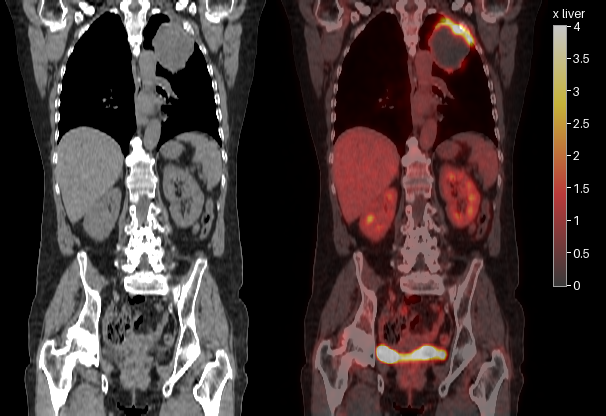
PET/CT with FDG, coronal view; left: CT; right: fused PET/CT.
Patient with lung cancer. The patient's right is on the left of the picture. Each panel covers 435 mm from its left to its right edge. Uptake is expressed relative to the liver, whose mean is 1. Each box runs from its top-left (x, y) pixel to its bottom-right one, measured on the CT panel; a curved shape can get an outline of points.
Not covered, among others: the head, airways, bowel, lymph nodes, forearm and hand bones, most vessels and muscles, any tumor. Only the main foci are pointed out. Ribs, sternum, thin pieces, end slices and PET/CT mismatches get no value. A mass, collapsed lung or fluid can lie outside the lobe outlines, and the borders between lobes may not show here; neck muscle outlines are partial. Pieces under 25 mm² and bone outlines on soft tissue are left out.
The plane lies in the middle of the trunk.
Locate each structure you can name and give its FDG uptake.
Outlined structures:
- Bladder: (104, 350) to (110, 356)
- Left kidney: (163, 166) to (204, 227); about 1.3 x liver
- Right kidney: (84, 188) to (121, 240); about 1.3 x liver
- Liver: (56, 128) to (123, 221); mean uptake on this slice 1.0 times the whole liver's mean
- Lower lobe of the left lung: (158, 78) to (220, 149); about 0.2 x liver
- Lower lobe of the right lung: (59, 66) to (135, 155); about 0.2 x liver
- Upper lobe of the left lung: (156, 50) to (209, 83) and (144, 13) to (161, 49); about 0.3 x liver
- Upper lobe of the right lung: (62, 13) to (130, 93); about 0.2 x liver
- Spleen: (177, 131) to (221, 190); about 0.7 x liver
- Stomach with its contents: (161, 141) to (184, 159); about 0.6 x liver
- Left atrium: (137, 97) to (149, 112)
- Aorta: (139, 50) to (157, 87) and (144, 119) to (160, 149); about 0.7 x liver
- Pulmonary artery: (156, 78) to (170, 90)
- Left gluteus medius: (199, 272) to (227, 349); about 0.2 x liver
- Right gluteus medius: (44, 260) to (77, 340); about 0.2 x liver
- Left gluteus minimus: outline (195, 316) (197, 316) (201, 331) (203, 332) (207, 343) (204, 343) (204, 341) (201, 340) (201, 338) (197, 334)
- Right gluteus minimus: outline (80, 297) (82, 297) (83, 302) (77, 321) (72, 327) (68, 328) (68, 331) (61, 340) (56, 340) (62, 334) (70, 319) (73, 318) (73, 313) (75, 312)
- Right iliacus muscle: (87, 266) to (102, 290)
- Right psoas muscle: (120, 200) to (127, 224)
- Left iliac bone, acetabulum and ischium: outline (200, 256) (201, 260) (206, 260) (206, 268) (202, 272) (193, 307) (193, 321) (195, 334) (198, 338) (199, 352) (193, 362) (184, 369) (177, 381) (174, 382) (171, 393) (168, 396) (163, 396) (162, 385) (163, 382) (167, 382) (168, 378) (172, 377) (181, 334) (177, 300) (180, 299) (182, 288) (189, 281) (195, 268) (196, 260) (199, 260); about 0.2 x liver
- Right iliac bone and acetabulum: (68, 253) to (99, 365); about 0.5 x liver
- Right ischiopubic ramus and ischium: (102, 375) to (107, 390)
- Sacrum: (124, 272) to (167, 293) and (173, 288) to (179, 299); about 0.4 x liver
- Left clavicle: (176, 0) to (187, 8)
- Right clavicle: (80, 3) to (93, 15)
- Left femur: (194, 350) to (231, 415); about 0.2 x liver
- Right femur: (39, 335) to (89, 415); about 0.3 x liver
- Left humerus: (205, 0) to (233, 18); about 0.2 x liver
- Right humerus: (40, 0) to (66, 27); about 0.2 x liver
- Left scapula: (205, 13) to (219, 21) and (189, 3) to (195, 12)
- Right scapula: (75, 13) to (82, 21) and (51, 28) to (60, 30) and (62, 19) to (65, 27)
- Vertebrae (parts of 11 levels): (120, 0) to (130, 5) and (139, 0) to (149, 5) and (120, 6) to (148, 24) and (127, 25) to (142, 40) and (131, 41) to (140, 52) and (133, 150) to (147, 159) and (129, 163) to (156, 180) and (128, 181) to (154, 202) and (148, 203) to (159, 218) and (130, 206) to (135, 218) and (125, 219) to (154, 249) and (153, 219) to (168, 234) and (149, 222) to (150, 230) and outline (131, 235) (137, 250) (146, 241) (151, 250) (159, 250) (160, 247) (156, 241) (157, 238) (160, 238) (162, 252) (157, 252) (154, 259) (152, 259) (152, 256) (148, 255) (146, 250) (143, 249) (138, 259) (133, 259) (132, 252) (117, 249) (117, 244) (127, 247) and (115, 253) to (138, 271) and (149, 253) to (165, 268) and (136, 272) to (144, 274); about 0.7 x liver
- Right ribs: (111, 6) to (118, 15) and (78, 28) to (87, 37) and (67, 47) to (72, 55) and (61, 66) to (64, 77) and (58, 84) to (61, 93) and (55, 100) to (59, 105) and (55, 113) to (59, 121) and (55, 131) to (58, 140) and (53, 153) to (56, 162) and (56, 185) to (58, 193)
- Left ribs: (150, 9) to (158, 15) and (184, 22) to (193, 33) and (200, 47) to (205, 52) and (207, 66) to (212, 74) and (212, 81) to (216, 90) and (215, 94) to (219, 102) and (216, 109) to (220, 121) and (218, 128) to (223, 140) and (222, 150) to (226, 162) and (222, 175) to (224, 187)
On PET there is increased uptake at (100, 344) to (170, 362), in or next to the bladder (peak above the display maximum of 4 x liver). Increased uptake in or close to the right kidney lies at (92, 216) to (96, 221); up to 2.5 x liver.
Increased uptake in the chest, left of the midline, next to the upper lobe of the left lung covers (158, 16) to (198, 46) (peak above the display maximum of 4 x liver).